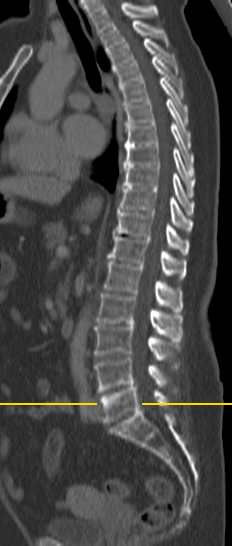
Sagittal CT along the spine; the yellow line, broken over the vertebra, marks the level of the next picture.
The line runs through the body of L5.
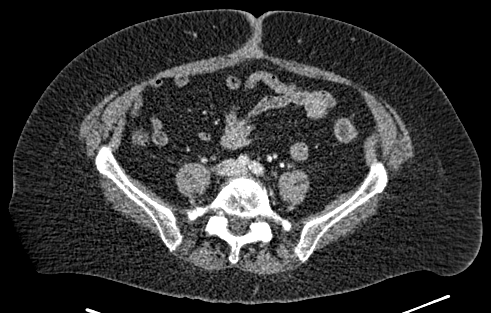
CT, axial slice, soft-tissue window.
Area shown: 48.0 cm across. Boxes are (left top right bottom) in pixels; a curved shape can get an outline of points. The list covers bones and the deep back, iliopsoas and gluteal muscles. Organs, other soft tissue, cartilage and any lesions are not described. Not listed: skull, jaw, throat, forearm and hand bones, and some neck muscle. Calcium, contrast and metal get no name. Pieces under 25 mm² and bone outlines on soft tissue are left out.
The L5 vertebra is at (209 180 282 223) and outline 218,224 224,224 225,232 232,237 248,236 252,233 252,228 257,228 267,241 257,239 241,244 234,263 229,259 232,244 216,233 211,233 212,228 and (198 208 207 213). Left ilium at outline 375,159 382,163 387,174 385,186 321,233 310,255 301,261 295,255 295,247 306,222 330,213 350,199 362,186. Right ilium at outline 103,145 110,145 117,166 141,193 171,211 182,236 174,250 166,246 152,217 113,179 98,170 95,159. Sacrum at (188 208 200 219) and (283 224 288 229). The left deep back muscles are at (243 245 293 273). Right deep back muscles: (181 230 228 269). The left gluteus medius is at outline 371,197 379,197 381,204 367,223 345,238 320,246 320,239 329,228. Right gluteus medius: outline 101,177 110,180 150,216 156,227 153,233 123,215 104,198 98,186. The left psoas is at (278 171 307 202). Right psoas: (177 163 208 193). Right iliacus at (144 190 157 198).